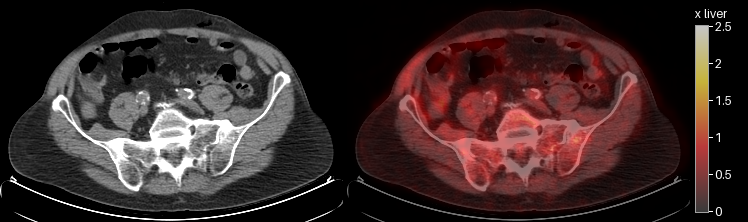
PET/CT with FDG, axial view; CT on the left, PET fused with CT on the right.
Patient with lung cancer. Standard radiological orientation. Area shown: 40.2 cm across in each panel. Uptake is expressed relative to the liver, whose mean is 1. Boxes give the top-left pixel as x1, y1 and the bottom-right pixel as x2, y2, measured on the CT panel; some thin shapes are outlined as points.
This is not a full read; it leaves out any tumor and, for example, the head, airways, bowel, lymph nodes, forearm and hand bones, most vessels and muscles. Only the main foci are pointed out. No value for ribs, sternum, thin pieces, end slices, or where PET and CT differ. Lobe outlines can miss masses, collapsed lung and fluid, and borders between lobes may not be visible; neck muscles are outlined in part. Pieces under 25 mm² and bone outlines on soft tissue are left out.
Pelvis.
| Structure | Location | Uptake |
|---|---|---|
| left iliac artery | x1=177 y1=89 x2=194 y2=98 | - |
| right iliac artery | x1=136 y1=90 x2=148 y2=103 | - |
| left iliac vein | x1=179 y1=96 x2=202 y2=112 | - |
| right iliac vein | x1=139 y1=104 x2=147 y2=115 | - |
| left deep back muscles | x1=183 y1=172 x2=207 y2=190 | mean uptake 0.4 times the liver's |
| right deep back muscles | x1=144 y1=173 x2=174 y2=193 | mean uptake 0.4 times the liver's |
| left gluteus maximus | outline 268,150 271,158 261,169 219,184 236,166 | mean uptake 0.3 times the liver's |
| right gluteus maximus | x1=81 y1=166 x2=120 y2=190 | mean uptake 0.4 times the liver's |
| left gluteus medius | outline 285,88 289,88 291,92 292,109 282,132 250,155 237,157 237,149 246,134 269,116 | mean uptake 0.4 times the liver's |
| right gluteus medius | outline 51,112 58,113 79,138 104,152 111,159 114,168 108,170 62,149 53,138 48,124 | mean uptake 0.4 times the liver's |
| left iliopsoas | x1=199 y1=83 x2=271 y2=121 | mean uptake 0.5 times the liver's |
| right psoas | x1=110 y1=94 x2=137 y2=127 | mean uptake 0.7 times the liver's |
| right iliacus | x1=89 y1=126 x2=121 y2=138 | - |
| left ilium | outline 280,72 287,75 289,81 276,95 267,112 242,134 227,169 220,174 214,174 211,157 218,147 225,121 239,127 257,118 268,106 275,76 | mean uptake 0.7 times the liver's |
| right ilium | outline 61,95 66,98 74,121 84,132 100,141 119,138 117,145 120,153 140,174 141,184 137,190 130,189 120,180 116,165 105,148 81,134 59,110 52,107 52,102 | mean uptake 0.6 times the liver's |
| sacrum | x1=119 y1=120 x2=223 y2=185 | mean uptake 0.7 times the liver's |
| vertebra | x1=151 y1=105 x2=194 y2=131 | mean uptake 0.8 times the liver's |